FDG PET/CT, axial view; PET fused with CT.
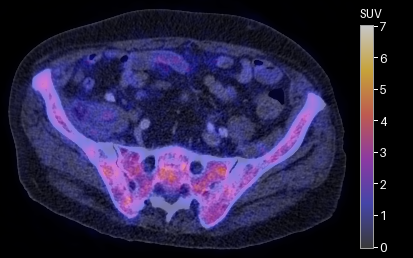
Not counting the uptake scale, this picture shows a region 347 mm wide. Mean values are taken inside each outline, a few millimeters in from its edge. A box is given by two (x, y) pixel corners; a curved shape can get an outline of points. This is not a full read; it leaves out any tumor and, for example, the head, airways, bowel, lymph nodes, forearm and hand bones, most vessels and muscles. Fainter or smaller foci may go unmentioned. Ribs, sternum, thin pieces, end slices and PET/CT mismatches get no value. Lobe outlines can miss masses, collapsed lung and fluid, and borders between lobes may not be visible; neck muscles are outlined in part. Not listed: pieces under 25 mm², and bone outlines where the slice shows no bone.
The slice passes through the pelvis.
Left iliac artery: (219, 128)-(227, 136). The right iliac artery is at (105, 93)-(113, 99). Left iliac vein at (205, 133)-(219, 146). Right iliac vein: (127, 110)-(138, 121). Left paraspinal muscles (174, 213)-(196, 233): mean SUV 0.6. Right paraspinal muscles (137, 210)-(163, 229): mean SUV 0.5. Left gluteus maximus (227, 194)-(298, 229): mean SUV 0.7. The right gluteus maximus is at outline (50, 174) (66, 179) (83, 194) (109, 207) (115, 216) (100, 215) (63, 195) (51, 186) (48, 181), mean SUV 0.5. Left gluteus medius outline (327, 130) (332, 134) (332, 155) (320, 180) (284, 187) (242, 201) (244, 194) (254, 185) (306, 159): mean SUV 0.6. Right gluteus medius outline (28, 122) (35, 122) (62, 147) (92, 165) (98, 173) (98, 183) (85, 183) (70, 173) (43, 163) (28, 136): mean SUV 0.7. The left gluteus minimus is at outline (317, 116) (321, 117) (321, 129) (309, 152) (293, 163) (270, 172) (274, 165) (299, 147), mean SUV 0.7. Right gluteus minimus at outline (34, 96) (39, 97) (47, 118) (72, 142) (73, 147) (51, 135) (42, 126) (34, 104). Left iliopsoas muscle outline (301, 100) (303, 107) (286, 135) (263, 155) (247, 155) (228, 132) (230, 119) (247, 117) (253, 124) (249, 140) (253, 142) (273, 128) (284, 125): mean SUV 0.8. The right iliopsoas muscle is at (62, 97)-(127, 138), mean SUV 1.4. Left iliac bone outline (310, 93) (320, 97) (324, 106) (310, 120) (298, 147) (240, 193) (221, 220) (209, 227) (202, 226) (199, 214) (207, 207) (208, 199) (216, 196) (216, 191) (236, 166) (237, 159) (252, 159) (272, 150) (287, 135): mean SUV 2.3. The right iliac bone is at outline (43, 70) (50, 71) (53, 87) (70, 123) (85, 136) (112, 144) (116, 167) (123, 174) (129, 191) (132, 216) (117, 209) (96, 165) (51, 121) (45, 99) (33, 87) (33, 77), mean SUV 2.3. The sacrum is at (116, 145)-(233, 221), mean SUV 2.7.